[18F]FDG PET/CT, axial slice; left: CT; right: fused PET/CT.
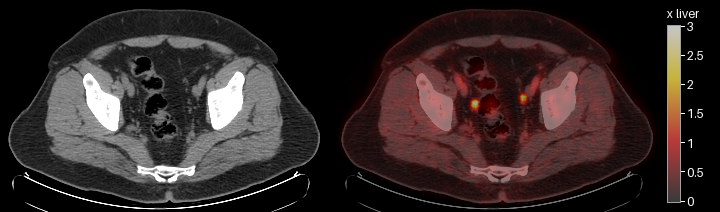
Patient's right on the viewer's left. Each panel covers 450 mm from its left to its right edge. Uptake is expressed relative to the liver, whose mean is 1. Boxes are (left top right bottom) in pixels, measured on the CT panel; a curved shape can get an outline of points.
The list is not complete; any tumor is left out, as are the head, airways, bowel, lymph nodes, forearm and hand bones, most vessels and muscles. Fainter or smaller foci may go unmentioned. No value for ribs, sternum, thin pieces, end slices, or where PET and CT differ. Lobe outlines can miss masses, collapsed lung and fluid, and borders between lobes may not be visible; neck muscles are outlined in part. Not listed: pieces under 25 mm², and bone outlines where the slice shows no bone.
The slice passes through the pelvis.
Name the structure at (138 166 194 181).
Sacrum, about 0.4 x liver.
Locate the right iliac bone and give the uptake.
At (83 74 118 130); about 0.5 x liver.
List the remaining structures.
Right gluteus minimus: outline 72,74 79,77 85,105 100,125 99,127 85,121 80,115 70,92; about 0.5 x liver
Right gluteus medius: (48 78 81 134); about 0.4 x liver
Right gluteus maximus: (50 129 136 179); about 0.3 x liver
Left iliopsoas muscle: (207 59 245 90); about 0.3 x liver
Left external iliac vein: (192 84 202 95)
Left external iliac artery: (199 76 205 86)
Right external iliac vein: (125 83 133 95)
Left gluteus medius: (230 72 278 135); about 0.4 x liver
Left gluteus minimus: (235 73 254 124); about 0.4 x liver
Left gluteus maximus: (196 128 279 179); about 0.3 x liver
Right iliopsoas muscle: (81 64 121 96); about 0.4 x liver
Right external iliac artery: (121 74 128 85)
Left iliac bone: (208 72 244 128); about 0.5 x liver
Further areas of uptake in the abdomen or pelvis: (139 100 144 106); peak above the display maximum of 3 x liver.